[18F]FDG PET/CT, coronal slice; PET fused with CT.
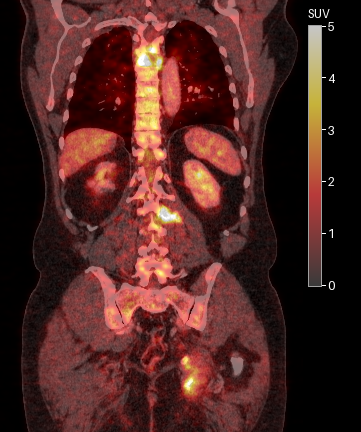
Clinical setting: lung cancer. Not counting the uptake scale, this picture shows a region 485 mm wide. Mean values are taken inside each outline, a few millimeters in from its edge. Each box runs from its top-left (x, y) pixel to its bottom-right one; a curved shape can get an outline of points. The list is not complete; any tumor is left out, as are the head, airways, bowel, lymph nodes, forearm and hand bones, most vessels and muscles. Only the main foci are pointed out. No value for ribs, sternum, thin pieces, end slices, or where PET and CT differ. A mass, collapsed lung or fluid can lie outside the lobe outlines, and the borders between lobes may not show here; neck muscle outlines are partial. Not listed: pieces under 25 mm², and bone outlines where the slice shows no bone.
The plane lies in the back part of the trunk.
Structures:
- Left kidney: (182, 159) to (220, 207); mean SUV 2.5, above the liver
- Right kidney: (87, 161) to (115, 192)
- Liver: (60, 128) to (115, 175); mean SUV 2.1
- Lower lobe of the left lung: outline (166, 37) (172, 39) (180, 54) (192, 60) (205, 73) (226, 81) (226, 90) (231, 99) (233, 111) (230, 120) (231, 127) (228, 123) (195, 122) (179, 127) (177, 123) (173, 130) (169, 130) (176, 114) (180, 110) (184, 110) (183, 107) (180, 108) (182, 103) (193, 102) (195, 100) (194, 94) (197, 94) (197, 99) (213, 100) (211, 95) (200, 92) (201, 89) (205, 89) (210, 93) (216, 90) (213, 86) (210, 86) (209, 82) (204, 87) (201, 83) (197, 86) (194, 85) (193, 88) (189, 84) (185, 88) (187, 95) (184, 100) (182, 99) (183, 88) (181, 87) (181, 82) (185, 78) (180, 78) (176, 56) (173, 53) (168, 55) (166, 53) and (189, 92) to (192, 100); mean SUV 0.6, well below the liver
- Lower lobe of the right lung: (64, 49) to (133, 150); mean SUV 0.8, well below the liver
- Upper lobe of the left lung: (167, 21) to (226, 80); mean SUV 0.7, well below the liver
- Upper lobe of the right lung: (80, 28) to (130, 70); mean SUV 0.6, well below the liver
- Spleen: (184, 127) to (240, 175); mean SUV 1.9, similar to the liver
- Aorta: (162, 58) to (180, 115); mean SUV 1.9, similar to the liver
- Left paraspinal muscles: (162, 221) to (187, 263) and (152, 0) to (173, 18); mean SUV 1.0
- Right paraspinal muscles: (113, 213) to (145, 267) and (124, 0) to (145, 19); mean SUV 1.0
- Left gluteus maximus: outline (258, 329) (265, 341) (265, 352) (267, 353) (265, 356) (267, 381) (265, 382) (262, 398) (254, 409) (246, 403) (238, 402) (236, 405) (237, 410) (244, 418) (242, 428) (239, 431) (223, 431) (207, 413) (207, 404) (222, 403) (232, 395) (239, 394) (249, 387) (258, 358) (251, 341) (246, 338); mean SUV 0.8
- Right gluteus maximus: (43, 313) to (113, 431); mean SUV 0.8
- Left gluteus medius: (210, 270) to (257, 343); mean SUV 0.8
- Right gluteus medius: (63, 271) to (103, 333); mean SUV 0.8
- Left iliacus muscle: (195, 283) to (202, 291)
- Left iliac bone: outline (213, 263) (221, 265) (212, 283) (206, 302) (205, 323) (201, 330) (187, 325) (187, 320) (190, 317) (196, 296) (201, 296) (206, 290) (205, 275); mean SUV 1.7
- Left ischium: (185, 376) to (192, 389); overlapped by the focus
- Left pelvic bone: (181, 356) to (189, 364)
- Right iliac bone: outline (89, 266) (101, 268) (114, 285) (112, 298) (123, 324) (121, 327) (108, 327) (105, 322) (104, 294) (101, 283) (90, 270) (85, 271); mean SUV 1.7
- Sacrum: (115, 283) to (193, 323); mean SUV 1.8
- Left femur: (231, 357) to (242, 374)
- Left scapula: outline (215, 0) (221, 8) (226, 6) (228, 0) (234, 0) (236, 5) (239, 30) (247, 53) (248, 68) (253, 81) (252, 103) (250, 106) (246, 105) (249, 75) (244, 62) (238, 29) (231, 18) (216, 10); mean SUV 1.1
- Right scapula: outline (51, 0) (61, 0) (60, 7) (62, 17) (68, 24) (79, 25) (84, 23) (88, 18) (90, 18) (90, 20) (81, 27) (77, 27) (76, 25) (70, 27) (59, 44) (58, 57) (51, 73) (53, 103) (51, 108) (48, 109) (46, 106) (51, 90) (50, 76) (52, 65) (57, 53) (57, 45) (64, 30) (63, 25) (55, 14); mean SUV 0.9
- Vertebrae (parts of 17 levels): (145, 0) to (149, 5) and (144, 13) to (156, 20) and (127, 16) to (146, 31) and (152, 22) to (166, 29) and (139, 31) to (158, 53) and (136, 53) to (159, 65) and (135, 67) to (158, 80) and (135, 82) to (158, 96) and (135, 98) to (158, 112) and (134, 114) to (160, 128) and (134, 131) to (160, 147) and (153, 148) to (160, 158) and (137, 149) to (142, 158) and (153, 166) to (161, 192) and (137, 167) to (146, 193) and (127, 185) to (142, 201) and outline (159, 185) (164, 193) (173, 196) (173, 200) (160, 197) (158, 199) (158, 214) (152, 209) (143, 214) (143, 204) (148, 200) (148, 193) (153, 195) (154, 201) (159, 192) and (160, 206) to (179, 220) and (137, 208) to (140, 215) and (147, 215) to (160, 233) and (161, 228) to (166, 235) and outline (152, 236) (156, 245) (160, 247) (162, 250) (160, 252) (159, 248) (149, 248) (145, 251) (145, 254) (148, 258) (144, 258) (143, 248) (146, 248) (148, 246) (152, 239) and (138, 247) to (142, 254) and (163, 248) to (167, 253) and (137, 254) to (168, 273) and outline (137, 260) (140, 262) (140, 271) (143, 274) (151, 271) (147, 278) (141, 278) (138, 275) (132, 276) (136, 272) (135, 264) and outline (168, 262) (172, 266) (170, 268) (171, 274) (176, 275) (182, 269) (186, 274) (183, 276) (177, 275) (174, 277) (166, 276) (164, 278) (159, 278) (154, 271) (162, 274) (165, 271); mean SUV 2.8 away from the foci
- Right ribs: (95, 18) to (128, 29) and (133, 34) to (138, 42) and (82, 39) to (89, 46) and (74, 56) to (81, 65) and (70, 73) to (74, 82) and (67, 88) to (72, 98) and (63, 110) to (67, 121) and (59, 137) to (63, 148) and (132, 148) to (135, 155) and (59, 169) to (63, 180) and (130, 173) to (135, 185) and (66, 209) to (70, 218) and (87, 224) to (96, 230)
- Left ribs: (168, 21) to (175, 27) and (205, 26) to (216, 36) and (159, 35) to (162, 42) and (219, 46) to (225, 55) and (224, 65) to (231, 73) and (229, 83) to (235, 92) and (233, 98) to (237, 108) and (234, 118) to (237, 130) and (241, 146) to (245, 158) and (163, 149) to (165, 158) and (163, 173) to (169, 182) and (244, 176) to (249, 187) and (240, 206) to (245, 215) and (224, 230) to (227, 235)
On PET there is increased uptake at (197, 173) to (200, 177), in or next to the left kidney (SUV up to 4.7 here).
Focal uptake at the edge of the spine, at (136, 47) to (162, 68): peak above the display maximum of SUV 5. A focus of increased uptake lies at the edge of the spine, at (158, 207) to (178, 221); peak above the display maximum of SUV 5. Focal uptake at the edge of the left ischium, at (185, 379) to (192, 387): SUV up to 4.9 here. Uptake next to a vertebra can come from degenerative change or muscle, though infection, inflammation or a tumor can look alike.